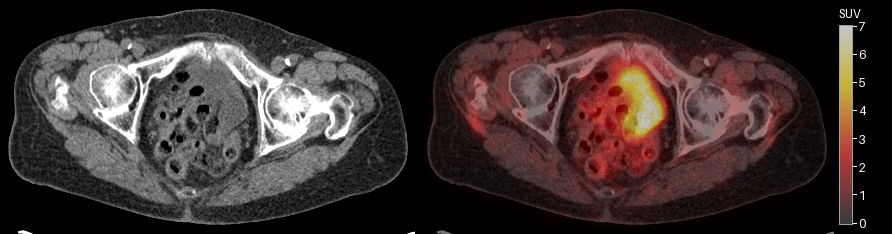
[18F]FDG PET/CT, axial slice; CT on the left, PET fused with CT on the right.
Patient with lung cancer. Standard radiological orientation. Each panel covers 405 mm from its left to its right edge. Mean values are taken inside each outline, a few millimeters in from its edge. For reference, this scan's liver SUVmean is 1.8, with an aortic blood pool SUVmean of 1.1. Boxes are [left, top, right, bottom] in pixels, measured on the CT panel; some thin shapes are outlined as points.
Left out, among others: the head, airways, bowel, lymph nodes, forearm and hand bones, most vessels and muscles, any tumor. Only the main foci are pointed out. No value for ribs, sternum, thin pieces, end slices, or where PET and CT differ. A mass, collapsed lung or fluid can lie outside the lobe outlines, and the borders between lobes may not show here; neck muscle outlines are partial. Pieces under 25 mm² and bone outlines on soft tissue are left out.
The slice passes through the pelvis.
| Structure | Location | Uptake |
|---|---|---|
| urinary bladder | [188, 62, 247, 122] | peak above SUV 7, the top of the scale |
| left femoral artery | [285, 55, 296, 64] | - |
| right femoral artery | [122, 39, 131, 49] | - |
| left femoral vein | [271, 56, 284, 72] | - |
| right femoral vein | [132, 44, 144, 55] | - |
| left gluteus maximus | [214, 144, 347, 205] | SUVmean 0.7 |
| right gluteus maximus | outline 56,121 79,125 115,145 161,184 167,200 143,197 91,171 66,146 54,124 | SUVmean 0.7 |
| right gluteus medius | [34, 67, 65, 115] | SUVmean 0.8 |
| left iliopsoas | [294, 61, 321, 84] | SUVmean 1.1 |
| right iliopsoas | [92, 39, 122, 57] | SUVmean 1.1 |
| left hip bone | outline 216,44 238,47 257,69 281,79 278,88 268,96 268,111 283,124 304,125 305,131 298,138 265,154 257,154 262,140 257,90 242,83 221,61 209,58 209,52 | SUVmean 0.9 |
| right ilium, acetabulum and superior pubic ramus | outline 189,42 201,42 204,55 183,58 168,74 148,82 136,116 133,143 96,114 100,107 121,104 134,91 136,82 123,67 158,58 | SUVmean 0.7 |
| left femur | [267, 83, 352, 138] | SUVmean 0.6 |
| right femur | [88, 64, 135, 110] and [53, 79, 68, 111] | SUVmean 0.4 |
Increased uptake in or close to the urinary bladder lies at [200, 69, 243, 135]; peak above SUV 7, the top of the scale.